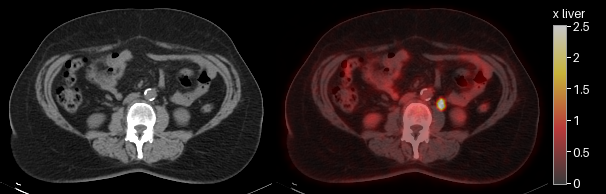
PET/CT with FDG, transverse slice; left: CT; right: fused PET/CT.
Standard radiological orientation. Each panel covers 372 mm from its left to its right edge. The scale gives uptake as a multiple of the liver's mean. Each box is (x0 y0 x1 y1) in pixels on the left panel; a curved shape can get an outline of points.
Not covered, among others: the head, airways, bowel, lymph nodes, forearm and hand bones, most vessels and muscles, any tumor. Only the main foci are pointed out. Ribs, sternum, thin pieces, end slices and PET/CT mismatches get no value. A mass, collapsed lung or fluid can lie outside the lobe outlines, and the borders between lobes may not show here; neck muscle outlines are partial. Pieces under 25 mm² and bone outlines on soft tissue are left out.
Abdomen.
On this slice:
- Left kidney: (174 109 189 124)
- Right kidney: (88 113 104 126)
- Aorta: (144 88 156 99)
- Inferior vena cava: (126 92 138 100)
- Left deep back muscles: (144 138 180 162); mean uptake 0.2 times the liver's
- Right deep back muscles: (96 140 135 161); mean uptake 0.3 times the liver's
- Left psoas: (156 107 167 131); mean uptake 0.2 times the liver's
- Right psoas: (110 109 122 133); mean uptake 0.3 times the liver's
- Vertebrae (parts of two levels): (125 103 154 141) and outline 133,134 138,141 140,141 144,135 147,139 141,144 142,156 140,158 138,157 136,144 130,140; mean uptake 0.7 times the liver's
There is also increased uptake at (162 99 168 108) (peak over 2.5 x liver, where the scale ends).